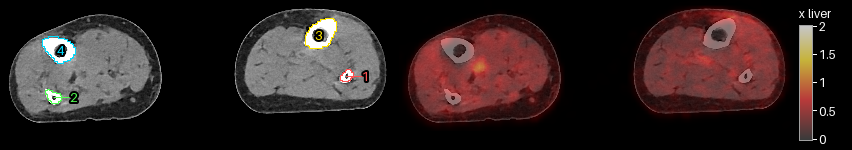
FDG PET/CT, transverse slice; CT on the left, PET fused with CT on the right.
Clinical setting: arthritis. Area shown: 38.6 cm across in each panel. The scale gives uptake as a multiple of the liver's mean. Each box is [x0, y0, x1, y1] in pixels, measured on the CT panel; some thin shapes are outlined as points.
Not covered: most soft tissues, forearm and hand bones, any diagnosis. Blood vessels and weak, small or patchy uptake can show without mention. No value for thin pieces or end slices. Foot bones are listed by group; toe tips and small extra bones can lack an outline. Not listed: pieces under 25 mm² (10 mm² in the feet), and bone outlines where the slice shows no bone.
The slice passes through the lower legs.
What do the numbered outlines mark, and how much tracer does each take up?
1: left fibula
2: right fibula
3: left tibia, mean uptake 0.1 times the liver's
4: right tibia, mean uptake 0.1 times the liver's